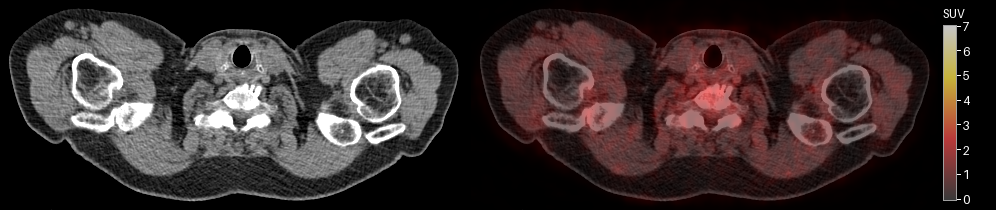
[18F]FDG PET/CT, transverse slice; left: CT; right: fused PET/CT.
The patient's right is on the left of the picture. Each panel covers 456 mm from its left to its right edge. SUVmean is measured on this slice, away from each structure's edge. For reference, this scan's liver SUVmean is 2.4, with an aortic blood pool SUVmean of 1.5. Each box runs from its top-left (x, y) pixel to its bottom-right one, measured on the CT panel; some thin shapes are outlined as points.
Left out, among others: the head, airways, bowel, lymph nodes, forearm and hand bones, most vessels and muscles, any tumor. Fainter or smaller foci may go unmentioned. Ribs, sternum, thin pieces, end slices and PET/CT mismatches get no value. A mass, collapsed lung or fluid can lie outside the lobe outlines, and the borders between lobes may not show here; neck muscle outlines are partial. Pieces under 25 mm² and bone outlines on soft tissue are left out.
Lower neck.
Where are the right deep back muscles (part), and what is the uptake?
At (202, 128) to (230, 152); SUVmean about 0.8.
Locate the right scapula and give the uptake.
At (72, 107) to (116, 130); SUVmean about 0.5.
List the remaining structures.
Right humerus: (72, 53) to (122, 111); SUVmean about 0.4
Left clavicle: (318, 114) to (360, 145); SUVmean about 0.8
Right clavicle: (115, 103) to (151, 130); SUVmean about 1.1
Left scapula: (360, 123) to (404, 142); SUVmean about 0.2
Vertebrae (parts of two levels): (222, 90) to (276, 112) and (195, 111) to (230, 126) and (259, 114) to (267, 118) and outline (220, 116) (231, 119) (231, 124) (237, 131) (245, 127) (249, 119) (255, 116) (268, 119) (268, 123) (249, 127) (237, 134) (225, 124) (214, 126) (215, 119); SUVmean about 2.1
Left humerus: (350, 65) to (400, 122); SUVmean about 0.3
Right thyroid lobe: (216, 54) to (223, 74)
Left deep back muscles (part): (245, 128) to (274, 152); SUVmean about 0.7